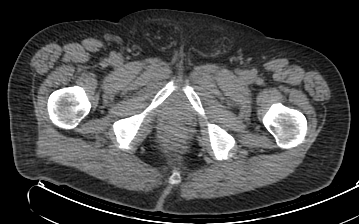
Transverse CT slice, soft-tissue window.
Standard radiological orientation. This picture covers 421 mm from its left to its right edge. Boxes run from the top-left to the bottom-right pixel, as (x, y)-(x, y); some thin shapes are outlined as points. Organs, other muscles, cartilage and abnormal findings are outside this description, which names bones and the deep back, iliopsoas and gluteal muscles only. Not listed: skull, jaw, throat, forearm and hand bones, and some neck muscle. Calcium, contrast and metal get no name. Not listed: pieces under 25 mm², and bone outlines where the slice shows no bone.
The slice passes through the pelvis.
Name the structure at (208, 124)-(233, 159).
Left ischium.
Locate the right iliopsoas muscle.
At (78, 72)-(95, 90).
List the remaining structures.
Left femur: (262, 104)-(307, 148)
Left iliopsoas muscle: (260, 89)-(281, 106)
Right femur: (47, 86)-(90, 129)
Left gluteus maximus: (183, 152)-(300, 198)
Left pubis: (183, 85)-(203, 115)
Right gluteus maximus: (39, 128)-(155, 190)
Right ischium and pubis: outline (170, 82) (174, 89) (144, 115) (128, 147) (119, 147) (114, 123) (142, 113) (157, 93)
Coccyx or lowest sacrum: (170, 172)-(179, 182)